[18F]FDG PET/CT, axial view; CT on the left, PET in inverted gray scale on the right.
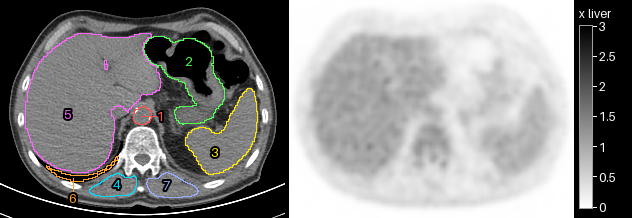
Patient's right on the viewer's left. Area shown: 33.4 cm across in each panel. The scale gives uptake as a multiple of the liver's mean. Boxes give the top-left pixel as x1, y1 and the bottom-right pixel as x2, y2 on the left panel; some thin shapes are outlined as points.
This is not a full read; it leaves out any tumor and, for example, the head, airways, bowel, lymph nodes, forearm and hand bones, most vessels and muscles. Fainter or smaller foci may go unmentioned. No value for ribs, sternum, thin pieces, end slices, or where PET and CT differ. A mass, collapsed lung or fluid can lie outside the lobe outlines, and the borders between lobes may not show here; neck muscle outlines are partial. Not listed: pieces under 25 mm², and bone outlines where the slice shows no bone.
Lower chest and upper abdomen.
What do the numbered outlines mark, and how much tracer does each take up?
1: aorta, mean uptake 0.8 times the liver's
2: stomach, mean uptake 0.4 times the liver's
3: spleen, mean uptake 0.8 times the liver's
4: right deep back muscles, mean uptake 0.3 times the liver's
5: liver, here 1.0 times the whole liver's mean
6: right lower lobe
7: left deep back muscles, mean uptake 0.3 times the liver's
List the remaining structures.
Left adrenal gland: x1=171 y1=120 x2=174 y2=131
Inferior vena cava: x1=112 y1=106 x2=126 y2=118
Vertebra: x1=123 y1=127 x2=161 y2=175; mean uptake 1.1 times the liver's
Right ribs: x1=22 y1=77 x2=28 y2=90 and x1=18 y1=113 x2=22 y2=126 and x1=29 y1=152 x2=39 y2=165 and x1=119 y1=154 x2=123 y2=161 and x1=62 y1=181 x2=80 y2=188
Left ribs: x1=256 y1=76 x2=262 y2=89 and x1=262 y1=110 x2=267 y2=123 and x1=246 y1=150 x2=258 y2=166 and x1=204 y1=180 x2=223 y2=187